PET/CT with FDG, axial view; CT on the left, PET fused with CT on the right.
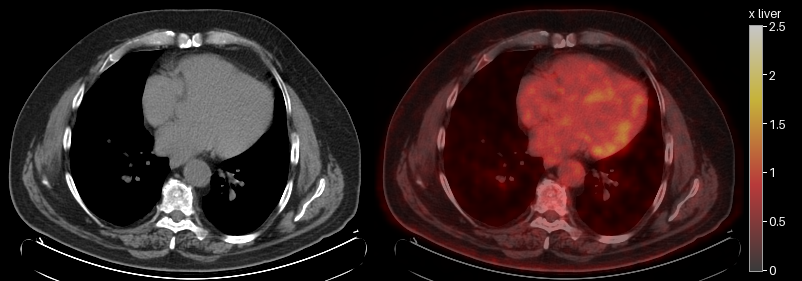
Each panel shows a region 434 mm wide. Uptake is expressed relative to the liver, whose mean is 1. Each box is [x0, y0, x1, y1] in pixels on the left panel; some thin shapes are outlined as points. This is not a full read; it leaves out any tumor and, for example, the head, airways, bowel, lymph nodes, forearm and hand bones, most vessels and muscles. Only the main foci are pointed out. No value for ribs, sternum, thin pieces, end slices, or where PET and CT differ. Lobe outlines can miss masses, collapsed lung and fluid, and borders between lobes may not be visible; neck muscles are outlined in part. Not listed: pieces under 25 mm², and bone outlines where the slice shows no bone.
Chest.
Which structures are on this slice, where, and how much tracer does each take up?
Structures:
Left lower lobe: [203, 158, 287, 234]; mean uptake 0.3 times the liver's
Right lower lobe: [70, 113, 169, 225]; mean uptake 0.3 times the liver's
Right middle lobe: [78, 50, 161, 124]; mean uptake 0.2 times the liver's
Left upper lobe: outline 279,90 286,118 288,161 277,158 262,158 246,163 238,161 234,158 246,153 273,127 275,99; mean uptake 0.3 times the liver's
Myocardium: outline 246,78 261,84 270,93 273,107 271,120 263,135 250,148 234,156 221,156 216,153 214,146 235,146 255,130 263,114 262,98 256,90 243,86 230,91 211,105 195,101 225,81; mean uptake 1.0 times the liver's
Left atrium: [156, 123, 213, 158]; mean uptake 0.8 times the liver's
Right atrium: [139, 76, 177, 127]; mean uptake 0.8 times the liver's
Left ventricle: [190, 87, 263, 147]; mean uptake 0.8 times the liver's
Right ventricle: [167, 54, 246, 101]; mean uptake 0.8 times the liver's
Aorta: [184, 159, 211, 186]; mean uptake 0.8 times the liver's
Left deep back muscles: [178, 233, 220, 252]; mean uptake 0.3 times the liver's
Right deep back muscles: [130, 229, 169, 249]; mean uptake 0.3 times the liver's
Left scapula: [295, 180, 324, 220]
Right scapula: [43, 179, 47, 184]
Sternum: [179, 34, 200, 47]
Vertebrae (parts of two levels): [162, 184, 191, 215] and [156, 218, 205, 239] and [170, 237, 174, 248]; mean uptake 0.7 times the liver's
Right ribs: [100, 56, 114, 72] and [73, 87, 82, 108] and [64, 129, 70, 150] and [66, 175, 97, 222]
Left ribs: [275, 73, 290, 113] and [291, 141, 298, 164] and [279, 183, 291, 212] and [224, 235, 254, 243]